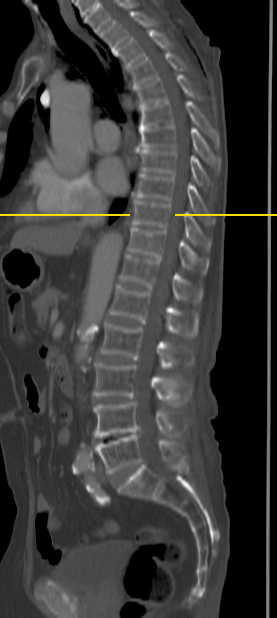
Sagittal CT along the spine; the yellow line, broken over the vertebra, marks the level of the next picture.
The slice is at T10.
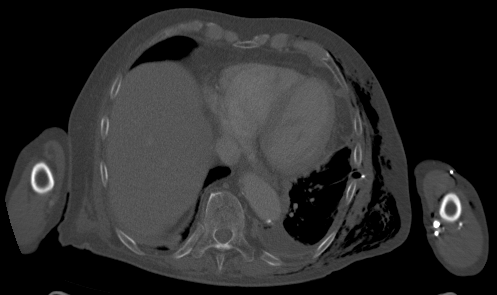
Axial CT, bone window.
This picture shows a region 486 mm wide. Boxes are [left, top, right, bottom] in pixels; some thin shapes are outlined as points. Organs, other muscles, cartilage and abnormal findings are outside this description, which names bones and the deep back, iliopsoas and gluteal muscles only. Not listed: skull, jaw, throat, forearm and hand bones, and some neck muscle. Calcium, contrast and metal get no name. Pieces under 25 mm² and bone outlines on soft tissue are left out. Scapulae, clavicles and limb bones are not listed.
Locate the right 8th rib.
At [100, 162, 106, 187].
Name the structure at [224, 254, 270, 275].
Left deep back muscles.
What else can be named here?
Left 6th rib: [354, 114, 360, 135]
Left 7th rib: [354, 145, 360, 166]
Right deep back muscles: [175, 253, 214, 272]
T10 vertebra: [192, 191, 253, 261]
Right 10th rib: [173, 226, 201, 257]
Right 6th rib: [111, 77, 120, 98]
Left 8th rib: [346, 182, 354, 204]
Sternum: [235, 39, 256, 47]
Left 9th rib: [314, 233, 334, 256]
Left 5th rib: [324, 56, 345, 86]
Part of T9: [217, 253, 223, 269]
Right 7th rib: [101, 117, 108, 138]
Left 10th rib: [261, 251, 281, 265]
Right 9th rib: [117, 230, 143, 253]